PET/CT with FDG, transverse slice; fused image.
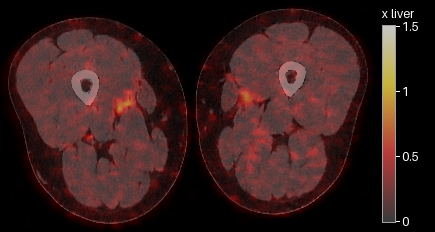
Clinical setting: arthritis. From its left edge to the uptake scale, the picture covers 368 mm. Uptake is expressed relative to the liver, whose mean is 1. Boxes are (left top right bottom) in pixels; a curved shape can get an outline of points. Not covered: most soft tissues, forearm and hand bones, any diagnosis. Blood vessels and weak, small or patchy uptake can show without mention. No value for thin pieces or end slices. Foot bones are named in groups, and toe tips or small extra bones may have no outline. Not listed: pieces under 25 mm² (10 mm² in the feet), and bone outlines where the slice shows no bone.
The slice passes through the thighs.
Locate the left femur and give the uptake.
At (279 60 306 96); mean uptake 0.2 times the liver's.
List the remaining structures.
Right femur: (72 69 98 103); mean uptake 0.1 times the liver's